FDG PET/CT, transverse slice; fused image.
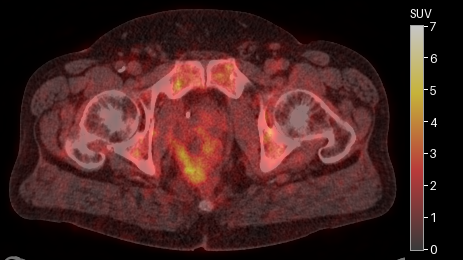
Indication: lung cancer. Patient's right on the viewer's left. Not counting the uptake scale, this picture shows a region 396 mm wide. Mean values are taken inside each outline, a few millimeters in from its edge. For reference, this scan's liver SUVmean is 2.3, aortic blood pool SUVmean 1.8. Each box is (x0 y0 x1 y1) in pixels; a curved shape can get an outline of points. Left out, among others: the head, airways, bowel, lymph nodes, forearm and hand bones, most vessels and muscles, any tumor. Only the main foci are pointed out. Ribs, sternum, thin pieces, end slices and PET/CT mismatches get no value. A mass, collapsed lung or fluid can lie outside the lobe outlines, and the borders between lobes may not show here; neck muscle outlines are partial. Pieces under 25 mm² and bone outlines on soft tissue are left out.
Pelvis.
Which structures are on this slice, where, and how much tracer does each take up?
[{"structure": "left femoral artery", "location": "(277 59 289 69)"}, {"structure": "right femoral artery", "location": "(116 61 124 70)"}, {"structure": "left femoral vein", "location": "(264 59 276 73)"}, {"structure": "right femoral vein", "location": "(127 61 141 73)"}, {"structure": "left gluteus maximus", "location": "(227 161 375 226)", "uptake": "mean SUV 0.7"}, {"structure": "right gluteus maximus", "location": "(31 168 183 229)", "uptake": "mean SUV 0.7"}, {"structure": "right gluteus medius", "location": "(42 127 64 157)", "uptake": "mean SUV 1.0"}, {"structure": "left iliopsoas muscle", "location": "(290 64 324 93)", "uptake": "mean SUV 1.1"}, {"structure": "right iliopsoas muscle", "location": "(87 67 119 84)", "uptake": "mean SUV 0.9"}, {"structure": "left acetabulum and ischium", "location": "(257 101 300 172)", "uptake": "mean SUV 2.4"}, {"structure": "left pubis", "location": "(207 59 247 98)", "uptake": "mean SUV 2.6"}, {"structure": "right pelvic bone", "location": "outline 177,61 199,62 203,67 203,83 181,97 168,98 164,93 156,99 150,142 150,157 155,170 150,175 108,145 144,129 147,116 134,93 152,87 173,69", "uptake": "mean SUV 2.4"}, {"structure": "coccyx or lowest sacrum", "location": "(199 199 212 210)"}, {"structure": "left femur", "location": "(273 88 355 162)", "uptake": "mean SUV 1.1"}, {"structure": "right femur", "location": "(66 90 139 168)", "uptake": "mean SUV 1.0"}]
Further areas of uptake in the abdomen or pelvis: (181 150 200 178); SUV up to 5.3 here.